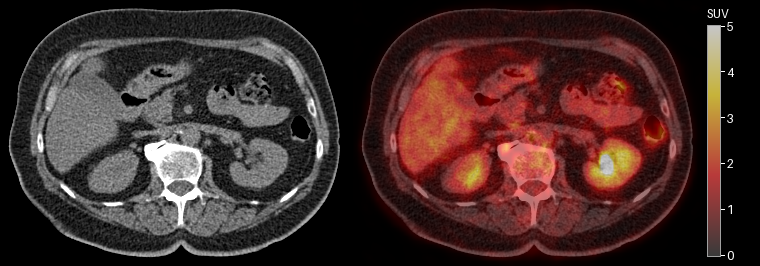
FDG PET/CT, transverse slice; CT on the left, PET fused with CT on the right.
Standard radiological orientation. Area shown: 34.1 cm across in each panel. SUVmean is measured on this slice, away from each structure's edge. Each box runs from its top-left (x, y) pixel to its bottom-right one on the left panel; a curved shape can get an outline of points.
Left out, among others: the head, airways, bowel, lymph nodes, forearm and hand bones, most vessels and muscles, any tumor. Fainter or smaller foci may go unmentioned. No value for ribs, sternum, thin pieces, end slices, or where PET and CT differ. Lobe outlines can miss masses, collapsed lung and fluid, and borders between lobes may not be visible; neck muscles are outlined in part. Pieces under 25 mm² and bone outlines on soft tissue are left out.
The slice passes through the abdomen.
The gallbladder is at (72, 73) to (114, 97), SUVmean 2.1. Left kidney, (229, 138) to (287, 187), SUVmean 3.0. Right kidney, (89, 150) to (138, 192), SUVmean 2.3. Liver (45, 79) to (121, 172) and (80, 58) to (102, 73): SUVmean 2.1. The pancreas is at (143, 88) to (174, 124), SUVmean 1.5. The stomach is at (128, 61) to (190, 95), SUVmean 1.5. The aorta is at (180, 125) to (199, 144), SUVmean 1.6. Inferior vena cava at (152, 127) to (168, 135). Left deep back muscles, (186, 199) to (250, 234), SUVmean 0.8. Right deep back muscles, (108, 204) to (174, 232), SUVmean 0.8. Left psoas: (206, 173) to (210, 183). Right psoas: (151, 173) to (158, 186). Vertebrae (parts of two levels), (145, 141) to (164, 157) and (148, 144) to (202, 184) and outline (194, 188) (201, 191) (202, 198) (197, 195) (185, 201) (182, 223) (179, 224) (179, 207) (162, 193) (167, 190) (181, 198), SUVmean 2.0. The right ribs are at (37, 133) to (42, 150) and (60, 184) to (74, 197) and (103, 202) to (121, 204). Left ribs at (308, 98) to (315, 115) and (317, 139) to (322, 157) and (280, 188) to (296, 201).
On PET there is increased uptake at (246, 154) to (260, 176), in or next to the left kidney (peak above SUV 5, the top of the scale).